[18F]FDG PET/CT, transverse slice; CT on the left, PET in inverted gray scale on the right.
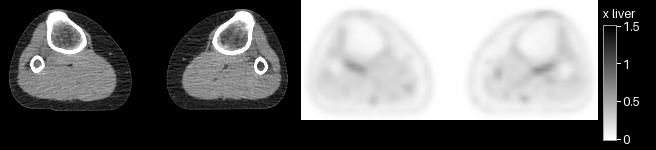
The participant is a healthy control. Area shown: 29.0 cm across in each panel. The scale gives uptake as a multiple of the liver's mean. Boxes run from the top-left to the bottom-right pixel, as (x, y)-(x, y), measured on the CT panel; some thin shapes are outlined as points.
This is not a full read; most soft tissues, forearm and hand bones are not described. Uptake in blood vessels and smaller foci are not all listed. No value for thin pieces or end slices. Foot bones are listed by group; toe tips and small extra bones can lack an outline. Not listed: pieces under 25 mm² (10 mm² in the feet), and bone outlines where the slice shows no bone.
Lower legs.
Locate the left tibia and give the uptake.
At (212, 11)-(254, 55); mean uptake 0.1 times the liver's.
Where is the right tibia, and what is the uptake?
At (46, 11)-(86, 54); mean uptake 0.1 times the liver's.
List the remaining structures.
Left fibula: (254, 57)-(267, 74)
Right fibula: (30, 55)-(43, 72)